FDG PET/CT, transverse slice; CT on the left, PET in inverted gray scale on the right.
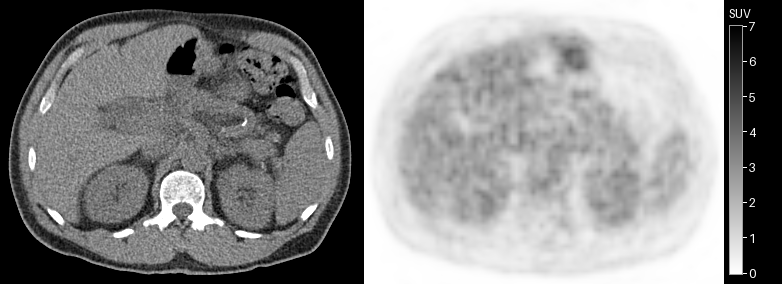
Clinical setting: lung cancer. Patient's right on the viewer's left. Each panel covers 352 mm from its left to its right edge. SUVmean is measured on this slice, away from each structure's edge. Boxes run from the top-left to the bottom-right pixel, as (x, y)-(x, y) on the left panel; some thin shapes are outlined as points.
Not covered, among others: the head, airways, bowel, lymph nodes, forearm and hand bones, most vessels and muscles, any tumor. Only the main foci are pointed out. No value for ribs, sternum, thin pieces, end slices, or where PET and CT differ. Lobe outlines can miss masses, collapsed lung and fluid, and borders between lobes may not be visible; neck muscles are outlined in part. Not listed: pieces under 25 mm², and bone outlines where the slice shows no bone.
Abdomen.
Left adrenal gland: (215, 146)-(233, 157). The left kidney is at (218, 166)-(273, 228), SUVmean about 2.5. The right kidney is at (85, 164)-(148, 222), SUVmean about 2.6. The liver is at (37, 24)-(201, 222), SUVmean about 2.4. Pancreas (174, 87)-(245, 114) and (242, 139)-(271, 157): SUVmean about 2.0. Spleen, (275, 121)-(324, 223), SUVmean about 1.9. Stomach (166, 36)-(221, 91) and (222, 81)-(247, 98): SUVmean about 2.1; within 1 cm of its outline or inside it: peak SUV 4.5 in this picture. The aorta is at (182, 144)-(205, 169), SUVmean about 2.6. Inferior vena cava, (142, 132)-(173, 157), SUVmean about 2.8. Portal and splenic vein at (142, 115)-(157, 122). Left deep back muscles, (189, 227)-(265, 262), SUVmean about 0.8. The right deep back muscles are at (95, 229)-(177, 260), SUVmean about 0.7. Vertebra, (143, 172)-(222, 229), SUVmean about 2.2. Right ribs at (40, 98)-(50, 112) and (29, 147)-(34, 168) and (48, 209)-(62, 223) and (114, 229)-(131, 237). Left ribs: (305, 93)-(316, 106) and (326, 136)-(331, 158) and (302, 204)-(316, 219) and (237, 230)-(261, 237).